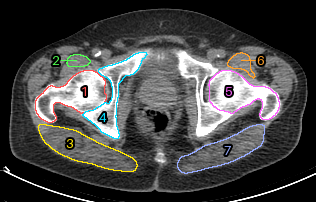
Transverse CT slice, soft-tissue window.
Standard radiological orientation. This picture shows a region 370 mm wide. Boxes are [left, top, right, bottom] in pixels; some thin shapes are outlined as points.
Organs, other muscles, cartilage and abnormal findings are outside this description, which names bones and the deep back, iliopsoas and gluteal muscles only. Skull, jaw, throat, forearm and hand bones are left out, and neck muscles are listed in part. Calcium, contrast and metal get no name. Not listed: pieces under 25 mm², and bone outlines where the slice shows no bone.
Pelvis.
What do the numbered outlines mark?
1: right femur
2: right iliopsoas muscle
3: right gluteus maximus
4: right acetabulum, superior pubic ramus and ischium
5: left femur
6: left iliopsoas muscle
7: left gluteus maximus
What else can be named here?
Left acetabulum, superior pubic ramus and ischium: outline 183,53 217,69 212,78 205,79 202,96 206,102 212,102 231,113 201,136 196,134 196,84 192,78 181,74 180,61
Coccyx or lowest sacrum: [155, 153, 164, 162]